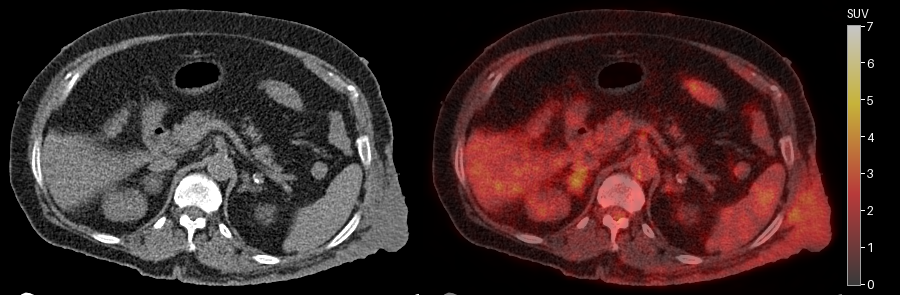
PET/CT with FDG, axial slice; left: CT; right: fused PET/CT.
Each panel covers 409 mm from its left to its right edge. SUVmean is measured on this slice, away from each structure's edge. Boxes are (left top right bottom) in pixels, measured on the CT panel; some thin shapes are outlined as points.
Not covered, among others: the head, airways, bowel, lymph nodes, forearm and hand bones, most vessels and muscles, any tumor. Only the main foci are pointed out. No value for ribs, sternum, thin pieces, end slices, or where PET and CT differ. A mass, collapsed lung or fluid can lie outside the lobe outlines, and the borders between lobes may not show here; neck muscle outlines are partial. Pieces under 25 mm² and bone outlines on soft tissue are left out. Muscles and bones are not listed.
The slice passes through the abdomen.
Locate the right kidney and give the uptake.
At (103 187 146 222); SUVmean about 2.3.
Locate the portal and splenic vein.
Outline 210,120 225,121 245,147 246,156 233,143 232,138 220,129 210,129 196,142 187,142 186,138 192,132 and (270 175 285 182).
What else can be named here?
Spleen: (283 163 362 251); SUVmean about 2.2
Liver: (43 130 151 209); SUVmean about 2.6
Pancreas: (170 110 214 145) and outline 261,144 269,147 272,162 282,167 281,173 291,175 291,179 269,174 266,166 255,159 252,149 and (244 124 260 142); SUVmean about 1.7
Stomach: (172 60 225 94) and (150 103 163 112); SUVmean about 0.3
Left kidney: (255 203 276 225)
Right adrenal gland: (146 173 163 182)
Left adrenal gland: (238 172 260 191)
Inferior vena cava: (149 157 176 171); SUVmean about 2.3
Aorta: (207 152 232 180); SUVmean about 2.4